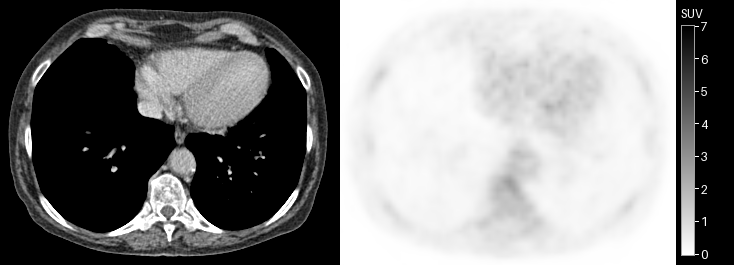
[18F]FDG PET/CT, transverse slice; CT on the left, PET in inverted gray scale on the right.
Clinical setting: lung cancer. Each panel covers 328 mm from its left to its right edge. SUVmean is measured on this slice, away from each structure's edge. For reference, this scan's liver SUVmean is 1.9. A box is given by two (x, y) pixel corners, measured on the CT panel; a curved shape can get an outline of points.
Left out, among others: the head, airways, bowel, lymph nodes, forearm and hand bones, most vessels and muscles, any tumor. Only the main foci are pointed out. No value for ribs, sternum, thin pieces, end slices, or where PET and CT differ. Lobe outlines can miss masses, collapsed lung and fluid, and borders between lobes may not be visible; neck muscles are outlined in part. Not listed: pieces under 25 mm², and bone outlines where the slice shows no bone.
Thoracic level.
On this slice:
Left lower lobe: (186, 84)-(305, 229); SUVmean 0.3, well below the liver
Right lower lobe: (31, 82)-(173, 231); SUVmean 0.2, well below the liver
Right middle lobe: (38, 39)-(131, 90); SUVmean 0.2, well below the liver
Left upper lobe: (265, 50)-(299, 101)
Myocardium: outline (237, 51) (258, 53) (270, 65) (267, 97) (241, 123) (224, 130) (200, 129) (186, 117) (185, 95) (220, 62); SUVmean 1.0, below the liver
Right atrium: (134, 68)-(171, 114); SUVmean 1.1, below the liver
Left ventricle: (200, 58)-(264, 114); SUVmean 1.3, below the liver
Right ventricle: (152, 47)-(236, 94); SUVmean 1.1, below the liver
Aorta: (169, 148)-(196, 174); SUVmean 1.4, below the liver
Inferior vena cava: (137, 101)-(161, 118)
Left deep back muscles: (174, 227)-(217, 246); SUVmean 0.8
Right deep back muscles: (128, 227)-(165, 244); SUVmean 0.8
Vertebrae (parts of two levels): (140, 175)-(195, 229) and (164, 224)-(174, 240); SUVmean 1.9
Right ribs: (32, 61)-(50, 86) and (26, 128)-(31, 157) and (41, 198)-(73, 229) and outline (147, 203) (150, 209) (136, 228) (122, 234) (111, 234) (138, 216)
Left ribs: (297, 67)-(310, 90) and (306, 125)-(311, 152) and (266, 190)-(296, 224) and outline (188, 200) (191, 201) (200, 215) (218, 228) (219, 231) (206, 231) (200, 228) (186, 209)